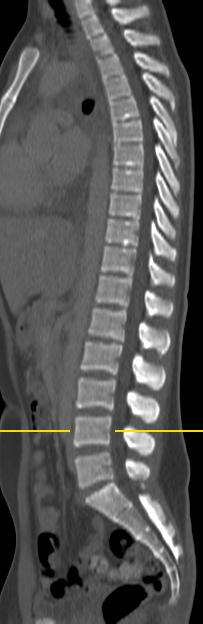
The yellow line on this side view shows where the following axial slice lies.
The line runs through the body of L4.
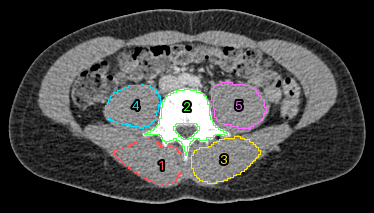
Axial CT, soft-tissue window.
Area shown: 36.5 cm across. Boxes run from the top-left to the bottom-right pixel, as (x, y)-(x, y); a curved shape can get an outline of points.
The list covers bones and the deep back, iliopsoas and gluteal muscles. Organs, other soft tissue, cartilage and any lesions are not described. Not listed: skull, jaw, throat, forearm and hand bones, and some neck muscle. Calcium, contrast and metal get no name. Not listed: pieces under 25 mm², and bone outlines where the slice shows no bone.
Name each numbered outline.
1: right deep back muscles
2: L4 vertebra
3: left deep back muscles
4: right psoas
5: left psoas